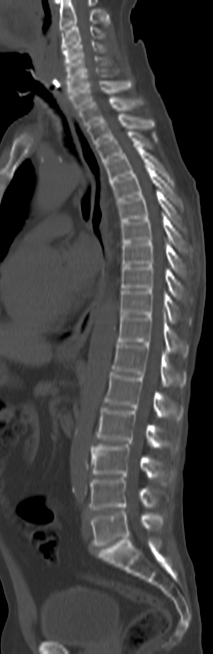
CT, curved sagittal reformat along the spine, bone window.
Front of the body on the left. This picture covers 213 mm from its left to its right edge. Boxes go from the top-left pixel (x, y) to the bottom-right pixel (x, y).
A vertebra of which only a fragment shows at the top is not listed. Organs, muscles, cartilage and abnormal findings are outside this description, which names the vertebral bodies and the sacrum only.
[{"structure": "C2", "location": "(59, 0) to (76, 29) (cut by the top edge)"}, {"structure": "C3", "location": "(62, 28) to (79, 44)"}, {"structure": "C4", "location": "(65, 45) to (82, 59)"}, {"structure": "C5", "location": "(66, 61) to (84, 77)"}, {"structure": "C6", "location": "(67, 74) to (87, 90)"}, {"structure": "C7", "location": "(71, 90) to (90, 106)"}, {"structure": "T1", "location": "(80, 105) to (99, 122)"}, {"structure": "T2", "location": "(89, 122) to (109, 140)"}, {"structure": "T3", "location": "(97, 140) to (119, 159)"}, {"structure": "T4", "location": "(106, 157) to (130, 179)"}, {"structure": "T5", "location": "(112, 177) to (139, 200)"}, {"structure": "T6", "location": "(119, 198) to (147, 220)"}, {"structure": "T7", "location": "(122, 222) to (149, 242)"}, {"structure": "T8", "location": "(122, 244) to (151, 263)"}, {"structure": "T9", "location": "(122, 267) to (152, 287)"}, {"structure": "T10", "location": "(120, 291) to (151, 314)"}, {"structure": "T11", "location": "(119, 318) to (151, 341)"}, {"structure": "T12", "location": "(114, 345) to (147, 371)"}, {"structure": "L1", "location": "(106, 375) to (141, 404)"}, {"structure": "L2", "location": "(98, 410) to (135, 440)"}, {"structure": "L3", "location": "(92, 445) to (129, 473)"}, {"structure": "L4", "location": "(91, 480) to (126, 509)"}, {"structure": "L5", "location": "(92, 512) to (127, 545)"}, {"structure": "sacrum and coccyx", "location": "(98, 537) to (191, 644)"}]